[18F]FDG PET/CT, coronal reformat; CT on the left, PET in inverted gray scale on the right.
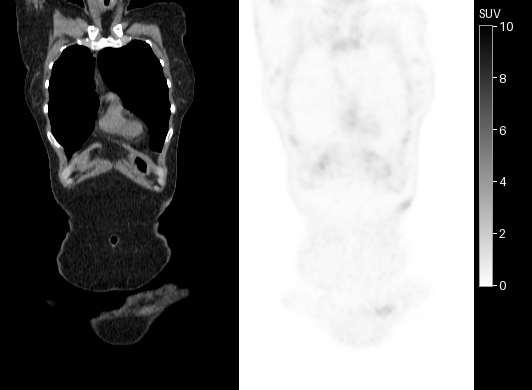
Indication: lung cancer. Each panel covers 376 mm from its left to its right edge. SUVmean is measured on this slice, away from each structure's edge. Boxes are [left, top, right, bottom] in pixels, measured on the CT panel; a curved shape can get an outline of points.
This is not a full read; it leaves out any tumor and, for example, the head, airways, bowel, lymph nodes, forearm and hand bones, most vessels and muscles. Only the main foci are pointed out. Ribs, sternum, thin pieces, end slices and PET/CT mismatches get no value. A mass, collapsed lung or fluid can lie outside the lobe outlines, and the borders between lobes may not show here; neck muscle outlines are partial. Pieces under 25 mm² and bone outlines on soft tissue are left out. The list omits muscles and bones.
The plane lies in the front part of the trunk.
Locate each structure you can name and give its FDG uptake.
| Structure | Location | Uptake |
|---|---|---|
| liver | [78, 152, 88, 169] and [128, 150, 136, 158] | - |
| right lower lobe | [56, 135, 69, 156] and [72, 126, 85, 134] | - |
| right middle lobe | [48, 87, 97, 153] | SUVmean 0.2 |
| left upper lobe | [98, 40, 170, 151] | SUVmean 0.3 |
| right upper lobe | [49, 45, 97, 99] | SUVmean 0.2 |
| stomach | [132, 154, 151, 176] | - |
| myocardium | [131, 121, 144, 134] | - |
| right ventricle | [99, 94, 135, 137] | SUVmean 1.1 |